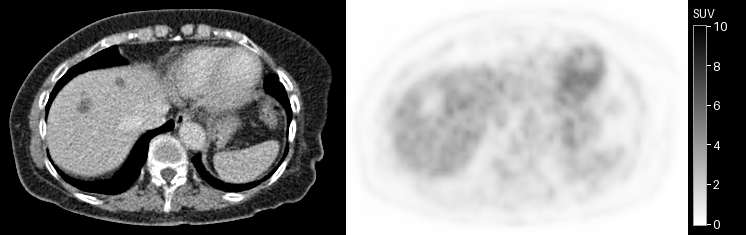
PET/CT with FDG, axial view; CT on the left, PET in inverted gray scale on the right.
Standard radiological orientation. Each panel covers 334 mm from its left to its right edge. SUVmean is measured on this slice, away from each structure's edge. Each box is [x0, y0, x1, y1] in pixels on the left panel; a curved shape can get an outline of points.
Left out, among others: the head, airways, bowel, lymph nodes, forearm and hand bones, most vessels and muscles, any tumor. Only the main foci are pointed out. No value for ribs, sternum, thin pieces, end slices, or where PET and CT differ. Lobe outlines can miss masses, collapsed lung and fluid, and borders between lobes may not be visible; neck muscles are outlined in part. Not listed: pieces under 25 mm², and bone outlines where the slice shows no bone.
Level of the lung bases and upper abdomen.
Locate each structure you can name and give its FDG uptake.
On this slice:
Liver: [47, 66, 163, 176]; SUVmean 2.9
Left lower lobe: outline 197,154 207,172 225,183 239,185 256,182 273,172 252,187 222,190 202,178 193,162 and outline 267,77 267,81 273,88 284,94 289,102 289,124 284,106 265,90 264,83
Right lower lobe: outline 168,122 172,122 173,127 160,131 149,140 146,159 138,175 123,192 82,190 57,170 77,180 109,179 124,167 137,140 145,132 and [47, 91, 58, 108]; SUVmean 0.8
Right middle lobe: outline 111,46 116,46 119,55 126,60 124,64 90,68 54,90 71,68
Left upper lobe: [268, 76, 286, 95]
Spleen: [213, 140, 278, 182]; SUVmean 2.0
Stomach: [213, 120, 236, 145]
Myocardium: [202, 46, 261, 113]; SUVmean 3.6
Left ventricle: [224, 54, 255, 88]; SUVmean 3.5
Right ventricle: [165, 46, 229, 96]; SUVmean 1.8
Aorta: [179, 122, 206, 150]; SUVmean 1.9
Inferior vena cava: [136, 103, 167, 130]; SUVmean 2.2
Left deep back muscles: [173, 188, 219, 208]; SUVmean 1.1
Right deep back muscles: [119, 189, 163, 208]; SUVmean 1.1
Vertebrae (parts of two levels): [148, 152, 166, 181] and [171, 166, 186, 182] and [164, 182, 183, 210]
Right ribs: [88, 43, 101, 53] and [53, 65, 66, 81] and [39, 92, 47, 107] and [40, 122, 44, 138] and [45, 160, 56, 178] and [77, 194, 101, 204]
Left ribs: [243, 37, 258, 51] and [279, 72, 292, 90] and [291, 96, 298, 113] and [288, 122, 295, 141] and [268, 163, 284, 184] and [224, 194, 241, 199]